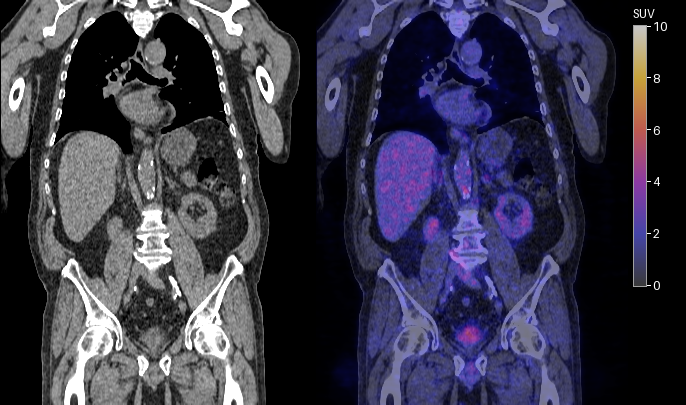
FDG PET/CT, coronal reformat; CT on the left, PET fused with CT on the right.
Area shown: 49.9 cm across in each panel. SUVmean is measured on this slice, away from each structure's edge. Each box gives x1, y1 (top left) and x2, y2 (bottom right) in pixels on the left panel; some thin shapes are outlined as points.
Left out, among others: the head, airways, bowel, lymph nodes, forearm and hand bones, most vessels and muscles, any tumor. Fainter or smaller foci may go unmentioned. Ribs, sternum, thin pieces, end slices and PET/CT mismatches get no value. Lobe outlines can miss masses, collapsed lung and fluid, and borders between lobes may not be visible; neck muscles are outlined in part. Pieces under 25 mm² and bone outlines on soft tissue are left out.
The plane lies in the middle of the trunk.
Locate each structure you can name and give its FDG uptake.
Structures:
Left adrenal: x1=165 y1=176 x2=178 y2=188
Right adrenal: x1=121 y1=184 x2=123 y2=190
Bladder: x1=140 y1=326 x2=164 y2=344; SUV up to 5.1 here
Left kidney: x1=178 y1=193 x2=215 y2=237; mean SUV 2.7
Liver: x1=58 y1=131 x2=118 y2=241; mean SUV 2.6
Lower lobe of the left lung: x1=159 y1=92 x2=226 y2=132; mean SUV 0.5
Lower lobe of the right lung: x1=55 y1=99 x2=131 y2=151; mean SUV 0.6
Middle lobe of the right lung: x1=63 y1=90 x2=106 y2=106; mean SUV 0.4
Upper lobe of the left lung: x1=154 y1=13 x2=219 y2=96 and x1=218 y1=103 x2=224 y2=115; mean SUV 0.5
Upper lobe of the right lung: x1=65 y1=13 x2=137 y2=93; mean SUV 0.5
Pancreas: x1=183 y1=174 x2=196 y2=185; mean SUV 1.2
Stomach with its contents: x1=160 y1=127 x2=196 y2=166; mean SUV 1.3
Left atrium: x1=121 y1=92 x2=156 y2=123; mean SUV 1.9
Aorta: x1=138 y1=148 x2=154 y2=194 and x1=144 y1=41 x2=165 y2=65; mean SUV 2.2
Left iliac artery: x1=169 y1=276 x2=180 y2=295
Left iliac vein: x1=141 y1=268 x2=164 y2=288 and x1=178 y1=300 x2=185 y2=312; mean SUV 2.3
Right iliac vein: outline 134,262 142,266 142,271 135,277 130,297 124,305 122,300 124,299 124,294 129,291 129,276; mean SUV 1.7
Portal or splenic vein: x1=181 y1=172 x2=189 y2=179
Pulmonary artery: x1=154 y1=67 x2=173 y2=78 and x1=106 y1=84 x2=121 y2=93; mean SUV 2.0
Left gluteus medius: x1=232 y1=276 x2=250 y2=335; mean SUV 0.9
Right gluteus medius: x1=51 y1=281 x2=70 y2=342; mean SUV 0.9
Left gluteus minimus: x1=221 y1=287 x2=237 y2=336; mean SUV 0.9
Right gluteus minimus: x1=70 y1=285 x2=83 y2=333; mean SUV 0.9
Left iliopsoas muscle: x1=168 y1=212 x2=224 y2=306 and x1=218 y1=366 x2=223 y2=374; mean SUV 1.1
Right iliopsoas muscle: x1=83 y1=231 x2=132 y2=310 and x1=84 y1=364 x2=91 y2=374; mean SUV 1.2
Left iliac bone and acetabulum: outline 230,255 234,255 241,264 242,271 229,279 223,291 217,307 220,323 218,327 205,325 196,333 195,331 192,333 189,337 191,346 186,348 183,339 185,338 185,326 188,323 188,319 196,307 202,303 205,296 221,280; mean SUV 1.1
Left pubis: x1=159 y1=354 x2=170 y2=374; mean SUV 1.4
Right iliac bone and acetabulum: outline 69,259 76,261 79,275 87,288 95,294 108,311 111,311 118,322 121,338 123,339 123,344 119,350 115,348 116,339 114,335 103,329 90,329 86,325 87,311 82,294 68,276 62,275 63,266 68,263; mean SUV 1.1
Right pubis: x1=138 y1=354 x2=147 y2=376; mean SUV 1.2
Left femur: outline 204,324 220,326 220,329 228,339 229,346 226,352 226,361 232,378 238,384 242,404 223,404 226,380 225,364 215,355 200,353 194,344 196,330; mean SUV 0.7
Right femur: x1=64 y1=326 x2=112 y2=404; mean SUV 0.7
Left humerus: x1=256 y1=66 x2=273 y2=102; mean SUV 0.8
Right humerus: x1=9 y1=77 x2=23 y2=110; mean SUV 0.8
Left scapula: outline 189,0 195,0 196,2 201,4 202,6 210,7 211,9 215,9 216,11 226,11 231,5 232,0 246,0 247,5 241,6 240,8 235,10 231,15 231,20 233,22 238,22 241,26 241,31 239,35 229,35 225,29 224,22 215,12 211,12 210,10 208,10 207,8 204,8 201,5 193,5 192,3 190,3; mean SUV 1.2
Right scapula: outline 54,0 59,0 62,4 72,4 75,0 84,1 77,1 64,12 61,12 56,19 53,35 44,36 44,26 51,26 55,20 58,6; mean SUV 1.5
Vertebrae (parts of six levels): x1=118 y1=0 x2=135 y2=6 and x1=148 y1=0 x2=167 y2=6 and x1=134 y1=9 x2=140 y2=14 and x1=144 y1=11 x2=148 y2=12 and x1=133 y1=13 x2=152 y2=31 and x1=136 y1=30 x2=147 y2=36 and x1=141 y1=210 x2=164 y2=230 and x1=137 y1=234 x2=170 y2=250 and outline 134,253 135,253 135,256 136,257 165,257 165,258 166,259 167,259 168,258 168,257 170,257 170,258 169,258 167,261 161,261 160,262 160,263 158,263 157,264 156,267 155,267 154,268 154,269 150,269 150,268 149,267 148,267 148,266 147,265 146,265 146,264 145,263 144,263 144,262 143,261 138,260 138,259 137,258 136,258; mean SUV 2.2
Right ribs: x1=113 y1=0 x2=115 y2=5 and x1=124 y1=11 x2=131 y2=20 and x1=84 y1=19 x2=93 y2=27 and x1=70 y1=39 x2=76 y2=48 and x1=65 y1=54 x2=70 y2=63 and x1=61 y1=71 x2=65 y2=80 and x1=59 y1=90 x2=64 y2=98 and x1=55 y1=109 x2=61 y2=119 and x1=49 y1=133 x2=54 y2=145 and x1=45 y1=159 x2=48 y2=168 and x1=45 y1=184 x2=48 y2=192 and x1=52 y1=208 x2=54 y2=213
Left ribs: x1=154 y1=11 x2=160 y2=20 and x1=188 y1=17 x2=198 y2=27 and x1=204 y1=36 x2=211 y2=44 and x1=212 y1=51 x2=217 y2=59 and x1=216 y1=66 x2=221 y2=74 and x1=219 y1=82 x2=224 y2=93 and x1=224 y1=103 x2=229 y2=115 and x1=230 y1=124 x2=234 y2=136 and x1=237 y1=148 x2=241 y2=158 and x1=242 y1=174 x2=245 y2=185
On PET there is increased uptake at x1=149 y1=328 x2=159 y2=340 and x1=157 y1=330 x2=160 y2=331, in or next to the bladder (highest among them: SUV up to 5.1 here).
There is increased uptake at x1=114 y1=221 x2=119 y2=226 (SUV up to 4.6 here).